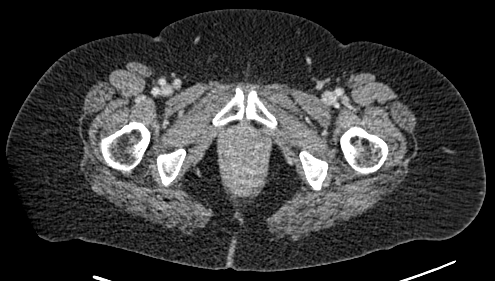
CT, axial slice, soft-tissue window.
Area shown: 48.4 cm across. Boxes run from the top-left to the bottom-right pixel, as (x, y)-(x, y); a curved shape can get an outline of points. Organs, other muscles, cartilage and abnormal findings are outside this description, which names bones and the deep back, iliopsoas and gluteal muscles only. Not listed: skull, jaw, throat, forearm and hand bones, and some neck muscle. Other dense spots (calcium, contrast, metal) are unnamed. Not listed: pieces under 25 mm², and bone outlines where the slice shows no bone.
Pelvic level.
Labeled structures:
- Left ischium: (300, 150)-(327, 190)
- Left pubic bone: (246, 90)-(276, 129)
- Right ischium: (157, 149)-(185, 185)
- Right pubic bone: (212, 89)-(243, 126)
- Left femur: (340, 127)-(387, 173)
- Right femur: (100, 122)-(149, 170)
- Left gluteus maximus: (272, 180)-(390, 237)
- Right gluteus maximus: (91, 172)-(208, 230)
- Left iliopsoas: (340, 109)-(359, 128)
- Right iliopsoas: (132, 98)-(154, 122)